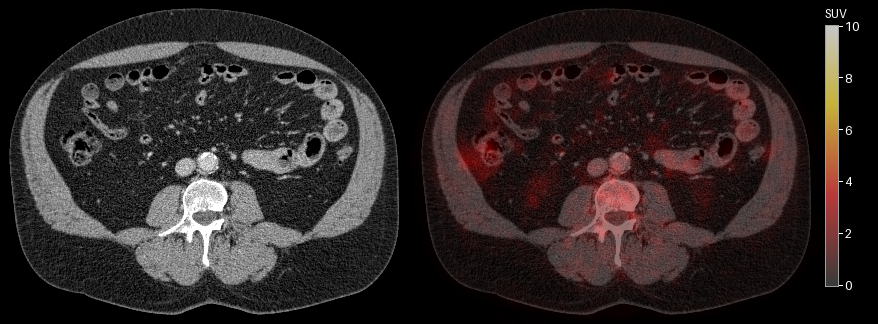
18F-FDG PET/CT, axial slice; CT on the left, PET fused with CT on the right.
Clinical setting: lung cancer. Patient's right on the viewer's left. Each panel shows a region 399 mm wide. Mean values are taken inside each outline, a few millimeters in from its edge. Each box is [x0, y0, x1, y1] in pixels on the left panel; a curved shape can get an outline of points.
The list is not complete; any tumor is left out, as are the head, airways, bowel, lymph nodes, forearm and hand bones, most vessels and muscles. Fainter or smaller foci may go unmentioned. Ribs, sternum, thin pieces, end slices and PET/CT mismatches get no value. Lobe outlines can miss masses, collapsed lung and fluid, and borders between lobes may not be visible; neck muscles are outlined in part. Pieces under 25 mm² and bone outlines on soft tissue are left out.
Abdomen.
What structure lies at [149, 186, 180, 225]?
Right psoas, SUVmean 0.8.
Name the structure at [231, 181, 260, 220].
Left psoas, SUVmean 0.7.
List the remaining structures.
Aorta: [198, 152, 217, 171]; SUVmean 1.6
Left deep back muscles: [212, 232, 271, 282]; SUVmean 0.8
Inferior vena cava: [175, 158, 194, 176]; SUVmean 1.3
Right deep back muscles: [138, 237, 200, 282]; SUVmean 0.8
Vertebra: outline 198,180 216,181 226,192 220,210 206,208 191,214 201,226 222,220 219,230 212,230 208,235 208,265 203,262 204,238 199,230 192,231 190,239 187,239 188,230 161,234 183,219 184,192 189,184; SUVmean 2.3